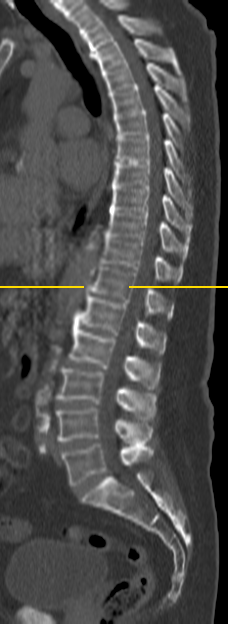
The yellow line on this side view shows where the following axial slice lies.
The line runs through the body of T12.
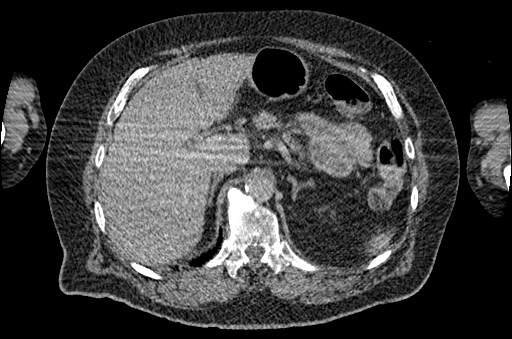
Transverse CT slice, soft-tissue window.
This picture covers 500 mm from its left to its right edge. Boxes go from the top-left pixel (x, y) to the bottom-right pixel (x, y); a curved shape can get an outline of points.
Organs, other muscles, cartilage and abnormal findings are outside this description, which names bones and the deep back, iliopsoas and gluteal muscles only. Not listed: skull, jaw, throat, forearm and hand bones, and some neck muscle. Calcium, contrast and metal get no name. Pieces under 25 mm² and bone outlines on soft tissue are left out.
T12: (226, 189) to (283, 275). The left rib 8 is at (389, 99) to (399, 111). Left rib 9: (406, 138) to (413, 157). The left rib 10 is at (412, 186) to (417, 208). Left rib 11: (369, 250) to (390, 268). Left rib 12 at outline (283, 243) (301, 260) (317, 269) (304, 269) (285, 259) (280, 251). The right rib 8 is at (107, 86) to (126, 121). Right rib 9 at (95, 146) to (103, 165). Right rib 10 at (95, 201) to (103, 229). Right rib 11: (131, 263) to (159, 277). Right rib 12: (206, 242) to (229, 266). Left humerus: (504, 165) to (510, 182). The left paraspinal muscles are at (263, 269) to (337, 300). Right paraspinal muscles: (166, 269) to (248, 302).